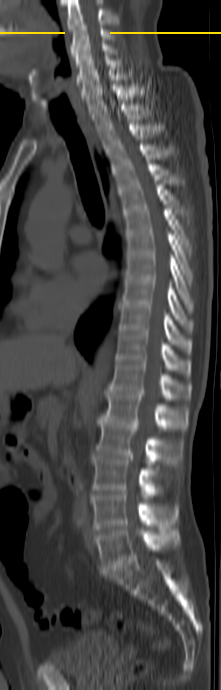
The yellow line on this side view shows where the following axial slice lies.
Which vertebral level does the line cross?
The line runs through the body of C3.
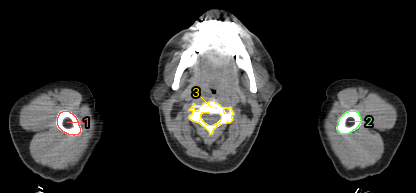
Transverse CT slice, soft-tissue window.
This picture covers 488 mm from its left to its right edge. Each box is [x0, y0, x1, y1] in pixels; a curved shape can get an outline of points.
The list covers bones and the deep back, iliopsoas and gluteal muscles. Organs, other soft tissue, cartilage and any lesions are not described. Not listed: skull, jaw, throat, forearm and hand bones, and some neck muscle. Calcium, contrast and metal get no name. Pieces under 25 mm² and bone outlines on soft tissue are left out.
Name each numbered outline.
1: right humerus
2: left humerus
3: C3 vertebra